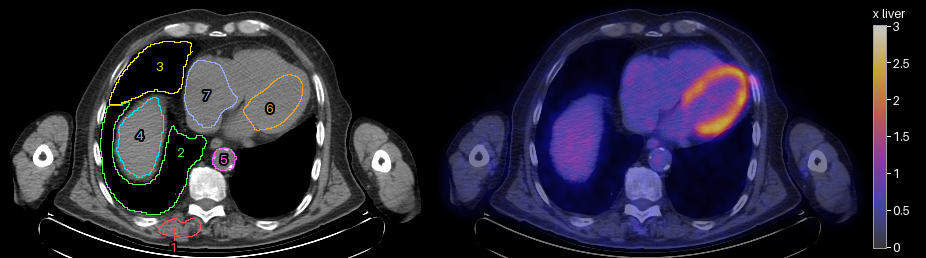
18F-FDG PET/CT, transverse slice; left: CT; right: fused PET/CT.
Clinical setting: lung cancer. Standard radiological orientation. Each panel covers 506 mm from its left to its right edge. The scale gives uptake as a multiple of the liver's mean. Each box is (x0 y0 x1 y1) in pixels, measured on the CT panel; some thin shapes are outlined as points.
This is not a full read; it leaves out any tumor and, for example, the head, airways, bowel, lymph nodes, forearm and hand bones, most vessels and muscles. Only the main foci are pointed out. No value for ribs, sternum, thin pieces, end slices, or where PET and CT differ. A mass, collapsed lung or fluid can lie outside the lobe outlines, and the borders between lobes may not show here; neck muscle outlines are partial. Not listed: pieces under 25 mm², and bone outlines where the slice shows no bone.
Lower chest and upper abdomen.
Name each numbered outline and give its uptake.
1: right paraspinal muscles, about 0.3 x liver
2: lower lobe of the right lung, about 0.3 x liver
3: middle lobe of the right lung, about 0.1 x liver
4: liver, mean uptake on this slice 0.9 times the whole liver's mean
5: aorta, about 0.7 x liver
6: left ventricle, about 1.0 x liver
7: right atrium, about 0.7 x liver
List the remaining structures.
Lower lobe of the left lung: (230 124 315 216); about 0.2 x liver
Upper lobe of the left lung: (305 117 315 124)
Heart muscle: outline 290,66 300,70 309,82 307,105 289,130 276,137 263,138 257,131 280,125 299,105 303,95 301,79 295,74 283,74 252,96 243,108 241,95 271,70; about 1.9 x liver
Left atrium: (227 113 253 135)
Right ventricle: (220 48 290 96); about 0.7 x liver
IVC: (187 115 220 133)
Left paraspinal muscles: (210 220 250 237); about 0.3 x liver
Left humerus: (372 150 390 171); about 0.2 x liver
Right humerus: (33 145 52 166); about 0.2 x liver
Sternum: (211 32 219 36)
Vertebra: (190 168 224 201) and (189 206 223 221)
Right ribs: (110 60 126 81) and (97 103 104 123) and (94 143 100 165) and (100 183 112 204) and (136 218 157 225)
Left ribs: (314 75 323 103) and (316 122 323 145) and (312 160 320 179) and (295 195 311 215) and (256 222 277 229)